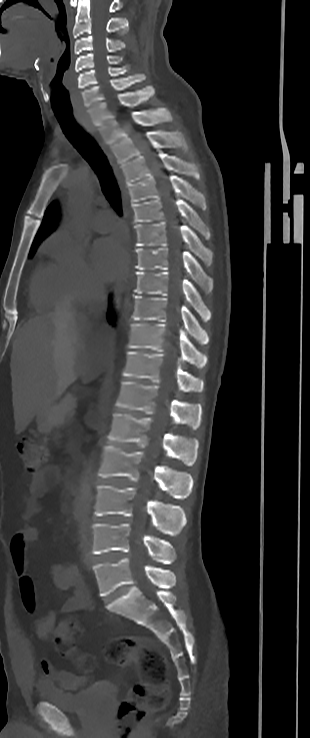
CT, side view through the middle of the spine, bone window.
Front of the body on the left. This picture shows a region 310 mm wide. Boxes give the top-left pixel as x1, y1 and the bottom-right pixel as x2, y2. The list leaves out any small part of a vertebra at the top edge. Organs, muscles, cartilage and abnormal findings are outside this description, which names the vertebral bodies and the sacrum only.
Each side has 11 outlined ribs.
Numbering runs down from C1 and counts 12 vertebrae as thoracic, with or without ribs. That leaves five lumbar vertebrae above the sacrum. Other ways of numbering can give other names.
Vertebral bodies, top to bottom:
- C2: x1=73 y1=0 x2=90 y2=35 (cut by the top edge)
- C3: x1=75 y1=36 x2=92 y2=49
- C4: x1=76 y1=53 x2=93 y2=67
- C5: x1=78 y1=68 x2=95 y2=84
- C6: x1=83 y1=85 x2=101 y2=102
- C7: x1=90 y1=103 x2=109 y2=123
- T1: x1=102 y1=120 x2=121 y2=140
- T2: x1=113 y1=137 x2=136 y2=159
- T3: x1=123 y1=157 x2=148 y2=179
- T4: x1=129 y1=176 x2=156 y2=199
- T5: x1=133 y1=199 x2=162 y2=219
- T6: x1=136 y1=222 x2=165 y2=243
- T7: x1=138 y1=246 x2=167 y2=266
- T8: x1=138 y1=272 x2=167 y2=292
- T9: x1=135 y1=296 x2=165 y2=319
- T10: x1=130 y1=322 x2=164 y2=349
- T11: x1=126 y1=350 x2=161 y2=379
- T12: x1=118 y1=380 x2=156 y2=411
- L1: x1=110 y1=412 x2=149 y2=445
- L2: x1=99 y1=446 x2=140 y2=478
- L3: x1=96 y1=484 x2=134 y2=513
- L4: x1=93 y1=524 x2=129 y2=553
- L5: x1=94 y1=560 x2=131 y2=593
- Sacrum and coccyx: x1=107 y1=584 x2=196 y2=727